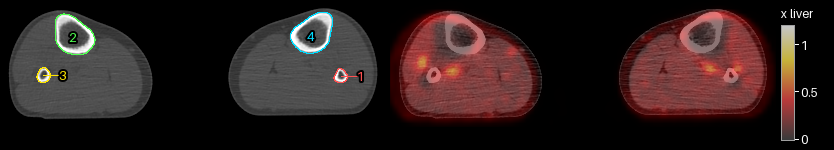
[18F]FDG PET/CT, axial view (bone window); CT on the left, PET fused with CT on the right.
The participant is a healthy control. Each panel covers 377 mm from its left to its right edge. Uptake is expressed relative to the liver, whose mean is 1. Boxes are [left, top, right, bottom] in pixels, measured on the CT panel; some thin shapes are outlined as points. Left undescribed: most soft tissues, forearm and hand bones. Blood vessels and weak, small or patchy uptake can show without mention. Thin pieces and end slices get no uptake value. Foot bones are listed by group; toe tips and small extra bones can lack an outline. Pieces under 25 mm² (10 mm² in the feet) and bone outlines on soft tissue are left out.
Lower legs.
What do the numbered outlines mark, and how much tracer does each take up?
1: left fibula
2: right tibia, about 0.1 x liver
3: right fibula
4: left tibia, about 0.1 x liver